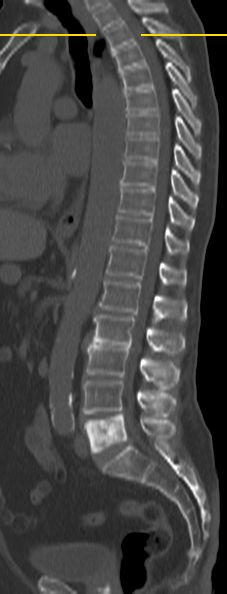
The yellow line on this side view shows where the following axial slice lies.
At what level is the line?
Level: T3.
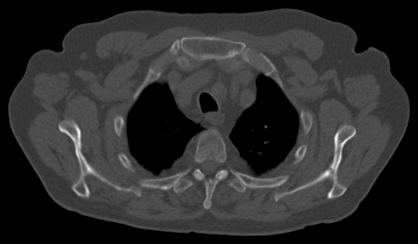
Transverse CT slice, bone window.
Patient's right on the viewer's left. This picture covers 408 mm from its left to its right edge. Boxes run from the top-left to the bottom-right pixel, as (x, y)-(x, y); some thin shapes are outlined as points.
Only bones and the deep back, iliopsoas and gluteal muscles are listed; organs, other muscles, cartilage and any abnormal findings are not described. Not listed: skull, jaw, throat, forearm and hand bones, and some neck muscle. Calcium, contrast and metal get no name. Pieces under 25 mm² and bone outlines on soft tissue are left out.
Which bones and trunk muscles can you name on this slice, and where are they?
[{"structure": "T3 vertebra", "location": "(194, 130)-(225, 161) and (203, 177)-(224, 207)"}, {"structure": "part of T4", "location": "(174, 179)-(191, 192) and (229, 179)-(245, 192) and (194, 170)-(204, 180) and (215, 170)-(227, 178)"}, {"structure": "left 1st rib", "location": "(259, 56)-(282, 87)"}, {"structure": "left 2nd rib", "location": "(300, 111)-(311, 134)"}, {"structure": "left 3rd rib", "location": "(294, 145)-(305, 163)"}, {"structure": "left 4th rib", "location": "(234, 173)-(287, 187)"}, {"structure": "right 1st rib", "location": "(134, 68)-(161, 98)"}, {"structure": "right 2nd rib", "location": "(114, 116)-(123, 135)"}, {"structure": "right 3rd rib", "location": "(118, 154)-(133, 170)"}, {"structure": "right 4th rib", "location": "(140, 173)-(185, 189)"}, {"structure": "sternum", "location": "(180, 37)-(245, 60)"}, {"structure": "left clavicle", "location": "(230, 58)-(242, 67)"}, {"structure": "right clavicle", "location": "(175, 55)-(189, 66)"}, {"structure": "left scapula", "location": "outline (342, 123) (348, 123) (356, 130) (342, 149) (339, 178) (346, 186) (344, 192) (328, 197) (332, 181) (326, 178) (276, 199) (276, 194) (308, 181) (330, 163) (333, 136)"}, {"structure": "right scapula", "location": "outline (69, 117) (81, 130) (82, 151) (86, 159) (105, 178) (137, 188) (139, 194) (115, 189) (88, 175) (84, 178) (88, 195) (82, 196) (73, 190) (72, 184) (79, 171) (74, 145) (58, 127)"}, {"structure": "left deep back muscles", "location": "(214, 184)-(245, 207)"}, {"structure": "right deep back muscles", "location": "(171, 185)-(204, 209)"}]